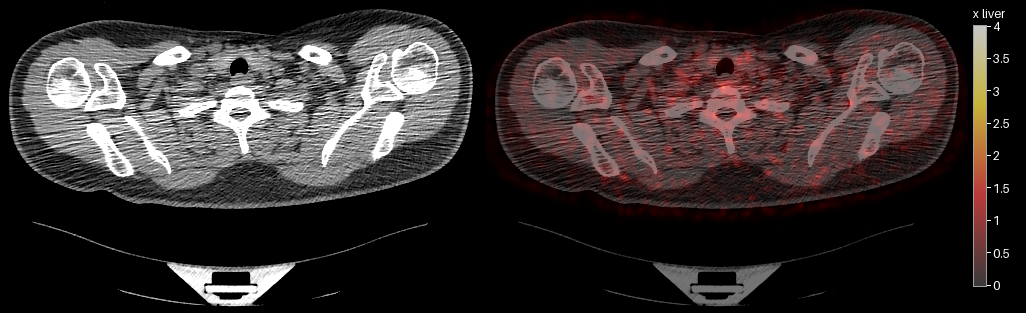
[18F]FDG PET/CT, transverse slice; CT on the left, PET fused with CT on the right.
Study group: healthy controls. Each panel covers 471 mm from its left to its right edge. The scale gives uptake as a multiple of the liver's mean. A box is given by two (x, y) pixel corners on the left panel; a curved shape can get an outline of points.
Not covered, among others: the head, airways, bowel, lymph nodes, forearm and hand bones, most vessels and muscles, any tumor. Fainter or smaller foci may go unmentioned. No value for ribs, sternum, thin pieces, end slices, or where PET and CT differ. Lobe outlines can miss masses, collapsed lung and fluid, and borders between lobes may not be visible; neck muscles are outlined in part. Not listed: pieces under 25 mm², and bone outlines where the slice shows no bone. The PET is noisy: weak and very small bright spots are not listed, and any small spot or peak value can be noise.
The slice passes through the thoracic inlet.
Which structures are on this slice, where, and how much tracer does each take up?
Structures:
- Left lobe of the thyroid: (239, 51)-(265, 70); about 0.8 x liver
- Right lobe of the thyroid: (213, 51)-(238, 73)
- Left paraspinal muscles: (249, 127)-(278, 155); about 0.3 x liver
- Right paraspinal muscles: (204, 127)-(237, 158); about 0.3 x liver
- Left clavicle: (298, 46)-(331, 65); about 0.4 x liver
- Right clavicle: (153, 46)-(190, 65); about 0.3 x liver
- Left humerus: (391, 42)-(438, 94); about 0.2 x liver
- Right humerus: (46, 57)-(91, 107); about 0.2 x liver
- Left scapula: outline (378, 54) (387, 56) (379, 71) (379, 79) (391, 81) (403, 97) (377, 103) (350, 124) (324, 164) (322, 151) (326, 143) (365, 105) (361, 92) and (371, 112)-(406, 158); about 0.3 x liver
- Right scapula: (83, 63)-(124, 111) and (84, 122)-(133, 175) and (145, 140)-(169, 170) and (122, 117)-(143, 135); about 0.4 x liver
- Vertebrae (parts of two levels): (226, 87)-(252, 95) and outline (250, 98) (254, 98) (257, 106) (269, 115) (252, 123) (246, 130) (248, 151) (244, 154) (236, 133) (226, 124) (215, 121) (215, 113) (221, 109) (223, 99) (240, 101); about 0.7 x liver
- Right rib: (178, 101)-(216, 115)
- Left rib: (266, 101)-(303, 111)